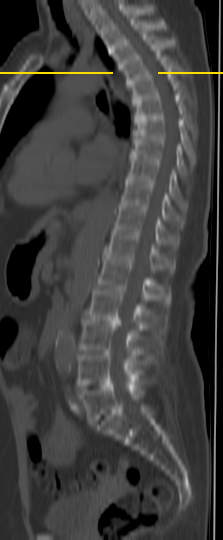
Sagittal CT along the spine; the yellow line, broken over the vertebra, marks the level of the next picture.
The line runs through the body of T4.
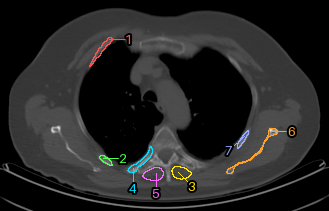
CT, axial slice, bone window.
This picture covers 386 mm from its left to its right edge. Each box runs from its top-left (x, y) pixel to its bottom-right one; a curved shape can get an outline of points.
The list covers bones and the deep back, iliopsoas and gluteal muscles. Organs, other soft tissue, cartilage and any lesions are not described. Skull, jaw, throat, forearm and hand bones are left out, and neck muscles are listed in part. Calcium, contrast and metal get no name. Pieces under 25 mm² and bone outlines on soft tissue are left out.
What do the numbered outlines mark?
1: right rib 2
2: right rib 4
3: left paraspinal muscles
4: right rib 5
5: right paraspinal muscles
6: left scapula
7: left rib 4
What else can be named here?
T4: (152, 126) to (177, 150) and (159, 163) to (170, 180)
Part of T5: (138, 152) to (162, 172) and (168, 153) to (194, 169)
Left rib 2: (229, 58) to (241, 72)
Left rib 3: (252, 88) to (256, 105)
Left rib 5: (176, 145) to (203, 167)
Right rib 3: (77, 113) to (85, 135)
Sternum: (139, 37) to (185, 53)
Right scapula: outline (56, 125) (60, 126) (61, 133) (69, 147) (81, 158) (99, 167) (100, 170) (94, 170) (90, 163) (80, 159) (67, 148) (62, 137) (57, 132) (53, 133) (51, 131) (51, 127)